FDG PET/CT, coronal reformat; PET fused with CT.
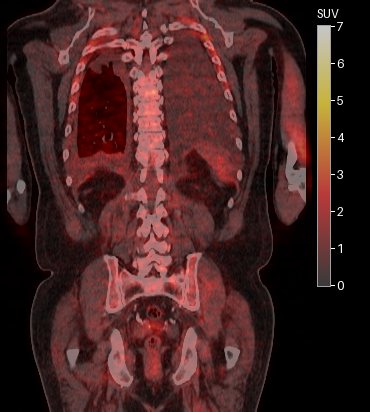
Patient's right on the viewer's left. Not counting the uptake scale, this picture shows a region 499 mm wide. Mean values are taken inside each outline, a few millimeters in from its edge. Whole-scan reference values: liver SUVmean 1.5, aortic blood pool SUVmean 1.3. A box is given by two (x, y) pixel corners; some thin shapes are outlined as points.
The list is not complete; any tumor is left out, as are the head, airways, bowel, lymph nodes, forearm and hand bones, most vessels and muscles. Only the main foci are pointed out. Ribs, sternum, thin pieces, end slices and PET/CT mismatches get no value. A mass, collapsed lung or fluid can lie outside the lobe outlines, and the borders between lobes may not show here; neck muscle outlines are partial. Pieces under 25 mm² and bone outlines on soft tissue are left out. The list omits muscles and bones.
The plane lies in the back part of the trunk.
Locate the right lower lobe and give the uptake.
At (77, 67)-(125, 156); SUVmean 1.1, below the liver.
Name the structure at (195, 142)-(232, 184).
Spleen, SUVmean 1.8, above the liver.
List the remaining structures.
Liver: (86, 163)-(91, 168)
Focal uptake in the chest, left of the midline, next to a left rib, at (202, 34)-(209, 40): peak SUV 3.7 in this picture. Focal uptake in the chest, right of the midline, next to a right rib, at (90, 41)-(95, 46): peak SUV 3.0 in this picture. Focal uptake in the chest, left of the midline, next to a left rib, at (218, 66)-(220, 70): peak SUV 3.0 in this picture. There is a focus of increased uptake in the chest, right of the midline, next to a right rib (peak SUV 3.0 in this picture), at (74, 79)-(78, 81). A focus of increased uptake lies in the lower neck or upper chest, left of the midline, next to a left rib, at (183, 19)-(193, 21); peak SUV 2.9 in this picture. There is a focus of increased uptake in the chest, left of the midline, next to a left rib (peak SUV 2.9 in this picture), at (209, 49)-(215, 55).